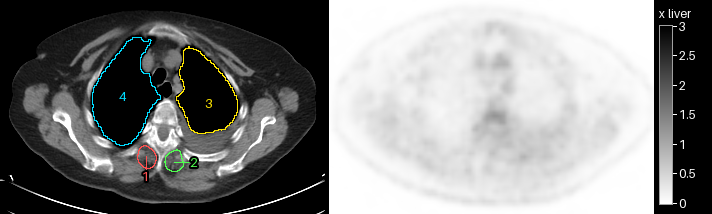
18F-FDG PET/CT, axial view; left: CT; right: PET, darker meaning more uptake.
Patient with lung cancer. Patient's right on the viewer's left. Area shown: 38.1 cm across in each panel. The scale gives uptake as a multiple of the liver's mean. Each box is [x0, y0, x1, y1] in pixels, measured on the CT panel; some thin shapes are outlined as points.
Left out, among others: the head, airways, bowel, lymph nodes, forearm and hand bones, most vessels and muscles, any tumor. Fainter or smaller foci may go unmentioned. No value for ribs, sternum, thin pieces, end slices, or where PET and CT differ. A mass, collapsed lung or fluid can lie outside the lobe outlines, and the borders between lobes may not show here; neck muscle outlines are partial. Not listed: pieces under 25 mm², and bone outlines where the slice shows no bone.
Chest.
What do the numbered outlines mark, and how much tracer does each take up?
1: right paraspinal muscles, about 0.3 x liver
2: left paraspinal muscles, about 0.4 x liver
3: upper lobe of the left lung, about 0.2 x liver
4: upper lobe of the right lung, about 0.2 x liver
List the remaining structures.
Left scapula: outline 267,115 274,116 275,120 263,128 261,139 243,158 243,166 235,171 224,169 219,173 218,168 221,164 236,160 257,139 261,120
Right scapula: outline 57,108 69,114 79,142 91,153 107,156 112,163 111,169 106,164 99,164 94,169 84,165 85,157 68,130 53,118 53,112; about 0.5 x liver
Sternum: [149, 27, 186, 41]
Vertebrae (parts of three levels): [159, 99, 172, 106] and [152, 108, 177, 124] and outline 153,127 160,141 165,141 171,130 179,140 165,152 159,167 159,155 155,148 143,141 143,137; about 1.1 x liver
Right ribs: [87, 65, 101, 95] and [87, 111, 93, 126] and [143, 122, 150, 133] and [97, 137, 110, 147] and [117, 146, 137, 158]
Left ribs: [225, 74, 238, 92] and [239, 107, 246, 118] and [176, 126, 182, 135] and [232, 128, 242, 142] and [183, 149, 224, 160]